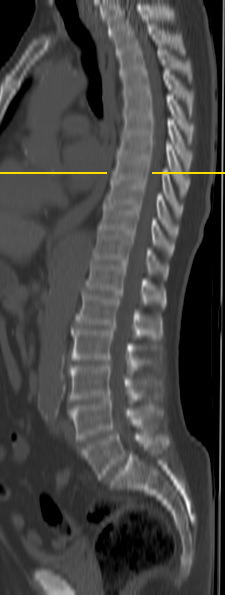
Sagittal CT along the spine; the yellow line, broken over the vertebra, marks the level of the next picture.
The slice is at T8.
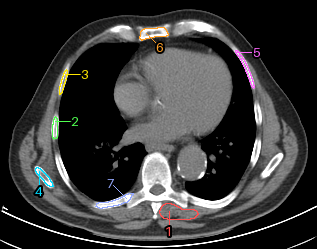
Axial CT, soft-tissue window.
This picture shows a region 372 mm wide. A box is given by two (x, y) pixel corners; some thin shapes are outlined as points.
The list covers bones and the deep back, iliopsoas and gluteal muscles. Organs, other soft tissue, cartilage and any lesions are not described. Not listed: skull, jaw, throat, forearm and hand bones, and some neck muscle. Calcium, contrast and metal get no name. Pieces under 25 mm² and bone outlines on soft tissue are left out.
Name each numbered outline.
1: left deep back muscles
2: right 6th rib
3: right 5th rib
4: right scapula
5: left 5th rib
6: sternum
7: right 8th rib
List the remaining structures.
Part of T7: (151, 202)-(160, 212)
T8 vertebra: (127, 154)-(186, 207)
Left 6th rib: (255, 105)-(260, 124)
Left 7th rib: (251, 140)-(260, 166)
Left 8th rib: (184, 192)-(235, 207)
Right 7th rib: (56, 156)-(72, 190)
Left scapula: (262, 154)-(281, 176)
Right deep back muscles: (115, 203)-(151, 220)